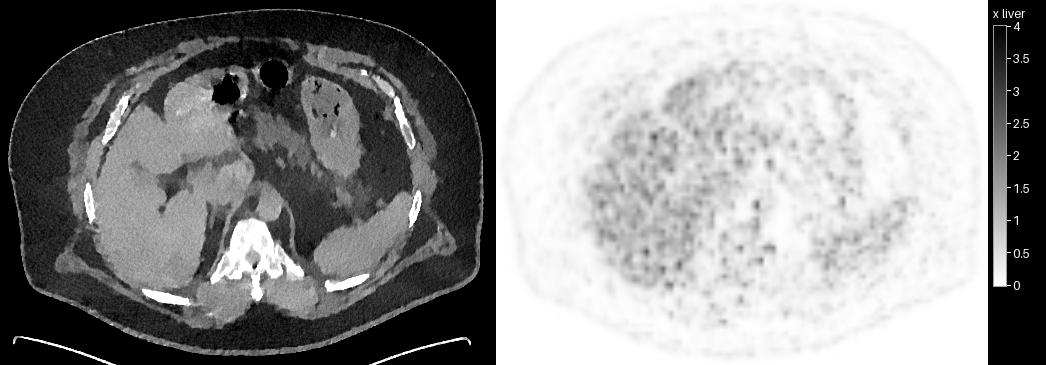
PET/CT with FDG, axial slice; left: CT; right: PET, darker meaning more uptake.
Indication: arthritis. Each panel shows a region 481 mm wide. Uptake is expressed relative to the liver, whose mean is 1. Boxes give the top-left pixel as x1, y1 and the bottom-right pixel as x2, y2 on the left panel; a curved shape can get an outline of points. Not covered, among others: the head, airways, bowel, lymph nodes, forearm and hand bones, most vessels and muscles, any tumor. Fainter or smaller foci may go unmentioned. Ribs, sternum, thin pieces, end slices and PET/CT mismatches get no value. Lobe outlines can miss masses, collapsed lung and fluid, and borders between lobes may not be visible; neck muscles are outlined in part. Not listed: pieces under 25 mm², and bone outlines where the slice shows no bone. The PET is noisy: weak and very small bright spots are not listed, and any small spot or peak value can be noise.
The slice passes through the abdomen.
Structures:
- Right adrenal gland: x1=208 y1=208 x2=216 y2=227
- Gallbladder: x1=130 y1=163 x2=158 y2=184
- Liver: x1=94 y1=68 x2=253 y2=287; here 1.1 times the whole liver's mean
- Pancreas: outline 262,113 272,119 281,117 292,130 304,136 321,175 314,172 308,162 302,164 276,135 268,135 260,129 and x1=335 y1=177 x2=347 y2=187 and x1=257 y1=137 x2=261 y2=143; mean uptake 0.5 times the liver's
- Spleen: x1=314 y1=193 x2=410 y2=276; mean uptake 0.8 times the liver's
- Stomach: x1=300 y1=74 x2=361 y2=178 and x1=202 y1=67 x2=248 y2=115 and x1=251 y1=53 x2=293 y2=84; mean uptake 0.4 times the liver's
- Aorta: x1=257 y1=191 x2=282 y2=219; mean uptake 0.6 times the liver's
- Inferior vena cava: x1=206 y1=182 x2=238 y2=205; mean uptake 0.8 times the liver's
- Portal and splenic vein: x1=191 y1=165 x2=216 y2=186 and x1=331 y1=187 x2=351 y2=207 and x1=354 y1=217 x2=362 y2=225; mean uptake 0.8 times the liver's
- Left deep back muscles: x1=262 y1=277 x2=320 y2=313; mean uptake 0.2 times the liver's
- Right deep back muscles: x1=191 y1=277 x2=250 y2=322; mean uptake 0.3 times the liver's
- Vertebrae (parts of two levels): x1=226 y1=219 x2=282 y2=279 and x1=252 y1=277 x2=262 y2=299; mean uptake 0.6 times the liver's
- Right ribs: x1=104 y1=128 x2=113 y2=142 and x1=85 y1=183 x2=93 y2=220 and x1=210 y1=257 x2=227 y2=282 and x1=142 y1=289 x2=187 y2=304
- Left ribs: x1=398 y1=117 x2=414 y2=148 and x1=410 y1=191 x2=420 y2=225 and outline 277,245 295,265 300,266 303,271 301,276 289,272 277,258 275,254 and x1=325 y1=274 x2=369 y2=290